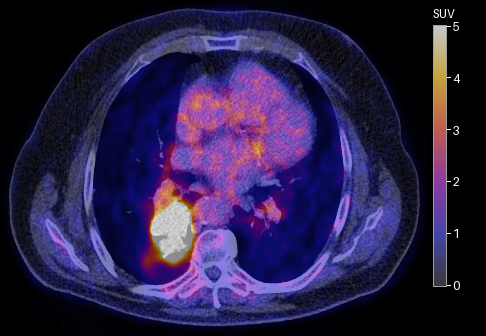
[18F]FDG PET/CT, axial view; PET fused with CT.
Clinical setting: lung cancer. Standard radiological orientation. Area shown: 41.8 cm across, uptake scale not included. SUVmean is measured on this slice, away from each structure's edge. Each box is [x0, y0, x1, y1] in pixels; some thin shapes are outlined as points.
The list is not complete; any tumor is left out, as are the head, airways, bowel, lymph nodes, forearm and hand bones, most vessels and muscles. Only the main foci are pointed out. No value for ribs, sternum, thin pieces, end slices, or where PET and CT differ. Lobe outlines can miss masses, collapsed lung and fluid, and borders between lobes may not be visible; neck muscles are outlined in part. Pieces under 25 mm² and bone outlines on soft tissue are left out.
The slice passes through the chest.
| Structure | Location | Uptake |
|---|---|---|
| left lower lobe | [231, 205, 332, 282] | SUVmean 0.9 |
| right lower lobe | [94, 186, 181, 283] and [182, 175, 190, 183] | SUVmean 0.7 |
| right middle lobe | [94, 77, 181, 188] | SUVmean 0.7 |
| left upper lobe | outline 296,66 314,78 326,95 340,140 340,196 334,220 327,224 279,205 270,194 259,196 256,193 261,188 280,186 279,172 303,160 315,148 318,115 | SUVmean 0.8 |
| right upper lobe | [124, 54, 198, 88] | SUVmean 0.5 |
| myocardium | [254, 100, 312, 162] | SUVmean 1.8 |
| left atrium | [199, 141, 253, 182] | SUVmean 2.0 |
| right atrium | [176, 85, 198, 128] | SUVmean 1.9 |
| right ventricle | [222, 63, 287, 117] | SUVmean 1.9 |
| aorta | [190, 94, 227, 128] and [193, 197, 232, 224] | SUVmean 2.0 |
| pulmonary artery | [238, 112, 250, 120] and [270, 206, 278, 216] | - |
| left deep back muscles | [221, 289, 257, 307] | SUVmean 1.1 |
| right deep back muscles | [178, 289, 210, 308] | SUVmean 1.1 |
| left scapula | outline 379,208 381,208 382,213 374,227 365,230 359,236 349,254 334,261 335,257 352,247 355,238 364,228 368,216 | - |
| right scapula | outline 46,220 57,227 87,269 78,266 66,249 52,238 46,226 | - |
| sternum | [202, 35, 240, 50] | - |
| vertebrae (parts of two levels) | [193, 229, 235, 261] and outline 211,262 224,262 227,274 240,282 247,293 239,294 227,285 214,284 219,281 222,269 211,264 203,271 212,285 202,284 187,296 179,296 179,291 199,276 202,268 199,263 207,265 and [213, 289, 220, 307] | SUVmean 1.5 |
| right ribs | [125, 55, 141, 80] and [84, 151, 93, 211] and outline 91,231 100,238 101,244 109,254 116,276 102,262 94,247 and outline 191,262 196,267 194,276 170,297 133,290 139,286 170,283 181,277 190,268 | - |
| left ribs | [293, 52, 317, 79] and [341, 129, 350, 171] and [335, 195, 347, 236] and outline 325,254 320,270 297,290 255,292 237,279 229,268 233,261 261,283 284,283 309,271 | - |
Increased uptake in the chest, right of the midline, next to the right lower lobe covers [150, 198, 194, 263] (peak above SUV 5, the top of the scale).